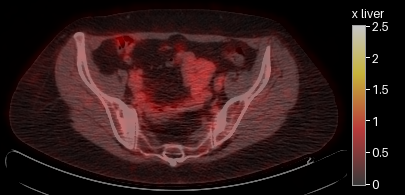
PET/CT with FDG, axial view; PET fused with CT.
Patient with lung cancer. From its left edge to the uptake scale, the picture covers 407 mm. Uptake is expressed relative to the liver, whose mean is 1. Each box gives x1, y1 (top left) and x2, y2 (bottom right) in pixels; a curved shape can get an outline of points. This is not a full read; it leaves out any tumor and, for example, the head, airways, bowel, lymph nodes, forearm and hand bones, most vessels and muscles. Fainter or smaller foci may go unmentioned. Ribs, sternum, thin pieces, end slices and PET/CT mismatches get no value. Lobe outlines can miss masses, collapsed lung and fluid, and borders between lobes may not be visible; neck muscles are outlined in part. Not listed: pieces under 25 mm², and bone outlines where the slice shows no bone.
The slice passes through the pelvis.
Left iliac artery at x1=217 y1=75 x2=222 y2=79. Right iliac artery at x1=130 y1=72 x2=134 y2=77. The left iliac vein is at x1=213 y1=79 x2=221 y2=91. Right iliac vein at x1=129 y1=78 x2=139 y2=90. Left gluteus maximus, outline 276,117 281,117 282,123 270,134 228,155 212,158 242,133, mean uptake 0.2 times the liver's. The right gluteus maximus is at outline 71,111 85,116 117,144 141,160 133,162 123,159 82,134 71,123, mean uptake 0.3 times the liver's. Left gluteus medius, outline 284,54 292,60 296,73 292,101 284,109 241,128 248,113 281,78, mean uptake 0.3 times the liver's. The right gluteus medius is at outline 58,60 65,62 74,81 102,109 109,124 107,129 82,110 68,104 61,96 55,78, mean uptake 0.3 times the liver's. Left gluteus minimus outline 275,49 283,53 280,74 267,93 255,101 255,97 269,79 270,56: mean uptake 0.3 times the liver's. The right gluteus minimus is at outline 72,46 74,48 77,72 89,91 80,86 71,74 68,54. Left iliopsoas outline 261,45 264,45 265,52 256,79 243,93 228,95 222,78 231,72 241,73 248,70: mean uptake 0.2 times the liver's. The right iliopsoas is at x1=88 y1=59 x2=126 y2=96, mean uptake 0.3 times the liver's. Left ilium outline 268,46 270,71 265,85 249,102 231,135 215,146 212,132 219,115 230,99 244,93 258,79: mean uptake 0.4 times the liver's. The right ilium is at outline 76,33 83,34 85,62 93,82 105,93 121,101 130,111 134,120 134,132 133,142 128,146 116,138 103,103 79,74 77,48 73,38, mean uptake 0.4 times the liver's. The sacrum is at outline 131,110 135,113 138,129 152,147 173,144 194,148 210,130 212,147 197,157 190,156 176,161 174,165 157,155 145,155 135,148 135,120, mean uptake 0.3 times the liver's.